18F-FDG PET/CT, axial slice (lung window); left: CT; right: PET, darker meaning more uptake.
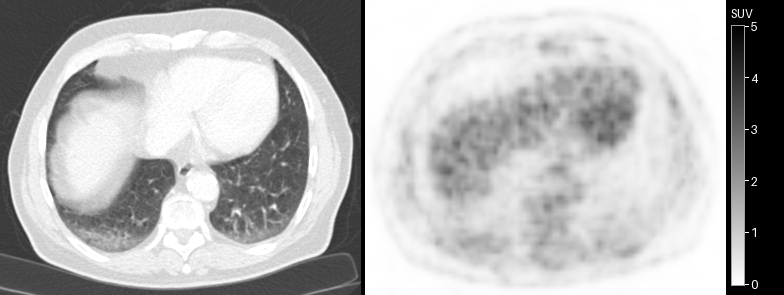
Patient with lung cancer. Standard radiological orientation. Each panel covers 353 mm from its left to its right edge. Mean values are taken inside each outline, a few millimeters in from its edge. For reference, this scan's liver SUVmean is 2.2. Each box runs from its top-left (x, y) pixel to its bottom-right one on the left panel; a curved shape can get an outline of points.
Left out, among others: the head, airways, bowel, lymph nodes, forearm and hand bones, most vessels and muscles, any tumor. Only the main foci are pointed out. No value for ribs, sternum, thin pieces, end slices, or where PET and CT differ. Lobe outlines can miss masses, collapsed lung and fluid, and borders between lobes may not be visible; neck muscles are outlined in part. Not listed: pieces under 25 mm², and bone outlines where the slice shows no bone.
Level of the lung bases and upper abdomen.
Liver: (67, 113) to (119, 189). The left lower lobe is at (210, 113) to (309, 238), SUVmean 0.5, well below the liver. The right lower lobe is at outline (71, 104) (72, 112) (59, 124) (58, 143) (50, 155) (53, 186) (60, 195) (86, 198) (101, 190) (103, 199) (107, 200) (120, 185) (133, 155) (167, 159) (172, 164) (175, 183) (164, 196) (156, 225) (145, 236) (128, 239) (131, 235) (125, 230) (121, 236) (119, 232) (115, 235) (109, 230) (101, 234) (93, 228) (74, 228) (79, 236) (60, 219) (47, 180) (47, 129) (51, 113), SUVmean 0.7, well below the liver. The right middle lobe is at (53, 61) to (143, 111), SUVmean 0.4, well below the liver. The left upper lobe is at (274, 59) to (306, 118), SUVmean 0.5, well below the liver. The myocardium is at outline (248, 64) (267, 67) (275, 76) (278, 93) (275, 112) (267, 128) (253, 142) (243, 148) (224, 151) (200, 132) (197, 113) (228, 76), SUVmean 1.9, similar to the liver. Right atrium (148, 89) to (186, 135): SUVmean 1.9, similar to the liver. The left ventricle is at (210, 72) to (269, 138), SUVmean 2.2, similar to the liver. Right ventricle, (167, 56) to (249, 111), SUVmean 1.4, below the liver. Aorta (188, 173) to (218, 200): SUVmean 1.3, below the liver. Inferior vena cava, (145, 132) to (175, 155), SUVmean 1.5, below the liver. Left deep back muscles (191, 249) to (239, 269): SUVmean 1.0. Right deep back muscles, (130, 249) to (179, 271), SUVmean 0.9. Sternum at (172, 34) to (187, 49). The vertebrae (parts of three levels) are at (165, 216) to (203, 228) and (165, 233) to (175, 240) and (191, 233) to (201, 240) and outline (199, 238) (203, 238) (203, 243) (191, 249) (187, 253) (186, 259) (176, 249) (164, 245) (164, 240) (166, 240) (180, 246) (187, 246) and (184, 264) to (189, 272). Right ribs at (40, 123) to (46, 154) and (40, 179) to (52, 206) and (148, 224) to (165, 248) and (70, 238) to (107, 260). Left ribs at (294, 73) to (313, 118) and (308, 147) to (316, 175) and (296, 193) to (310, 223) and (202, 225) to (207, 236) and (246, 244) to (273, 254).